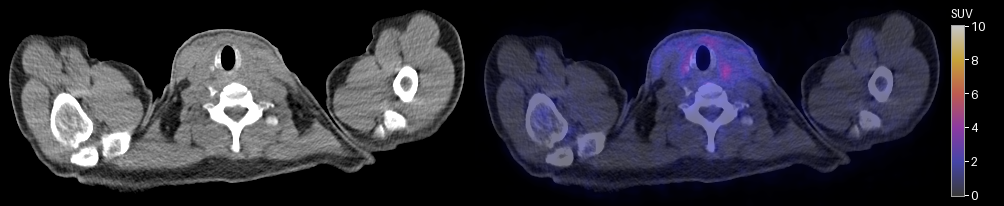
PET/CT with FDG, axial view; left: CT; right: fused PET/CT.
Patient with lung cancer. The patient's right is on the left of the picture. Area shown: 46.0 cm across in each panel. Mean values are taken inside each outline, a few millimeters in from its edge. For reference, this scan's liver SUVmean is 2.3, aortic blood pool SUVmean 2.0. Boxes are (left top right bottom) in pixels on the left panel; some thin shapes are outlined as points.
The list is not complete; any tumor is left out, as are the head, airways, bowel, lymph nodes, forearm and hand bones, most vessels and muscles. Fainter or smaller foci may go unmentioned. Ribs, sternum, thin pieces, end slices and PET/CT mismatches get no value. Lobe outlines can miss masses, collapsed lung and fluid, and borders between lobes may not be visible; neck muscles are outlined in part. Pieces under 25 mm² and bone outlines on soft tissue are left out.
The slice passes through the lower neck.
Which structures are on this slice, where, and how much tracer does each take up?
On this slice:
Left deep back muscles (part): (241 125 270 153); SUVmean 0.8
Right deep back muscles (part): (195 123 228 151); SUVmean 0.7
Left clavicle: (377 128 382 133)
Right clavicle: (102 132 130 154); SUVmean 0.8
Left humerus: (394 66 417 103); SUVmean 0.8
Right humerus: (50 93 92 150); SUVmean 0.9
Left scapula: (385 111 405 129)
Right scapula: (72 144 97 165); SUVmean 0.4
Vertebrae (parts of three levels): (222 84 246 93) and (209 88 215 95) and outline 249,93 255,104 268,102 272,106 241,127 238,150 233,150 232,131 225,123 213,118 204,105 217,105 221,94 230,101 240,101 and (269 117 277 124); SUVmean 1.3
A focus of increased uptake lies in the lower neck, left of the midline, in front of the spine, at (247 65 255 78); peak SUV 4.0 in this picture.